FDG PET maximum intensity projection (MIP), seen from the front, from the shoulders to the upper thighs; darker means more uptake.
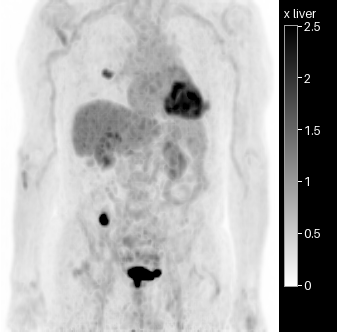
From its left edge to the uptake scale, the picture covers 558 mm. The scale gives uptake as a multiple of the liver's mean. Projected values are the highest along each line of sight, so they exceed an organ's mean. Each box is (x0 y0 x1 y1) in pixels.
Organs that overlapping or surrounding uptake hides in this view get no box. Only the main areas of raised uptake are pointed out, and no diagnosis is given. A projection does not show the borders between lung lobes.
| Structure | Location | Uptake |
|---|---|---|
| heart | (125 69 207 122) | peak over 2.5 x liver, where the scale ends |
| liver | (71 100 166 162) | projected value about 1.1 x the liver's mean |
| spleen | (170 107 207 165) | projected value about 0.8 x the liver's mean |
| right kidney | (90 124 124 172) | peak uptake 1.9 times the liver's mean |
| left kidney | (158 139 188 182) | peak uptake 1.4 times the liver's mean |
| urinary bladder | (122 266 161 287) | peak over 2.5 x liver, where the scale ends |
Focal uptake in the right lung field, in or next to the right middle lobe, at (102 69 111 77): peak uptake 1.9 times the liver's mean.
Further increased uptake at (99 214 108 225) (peak over 2.5 x liver, where the scale ends) lies outside the named organs, though on this projection it may overlap them.